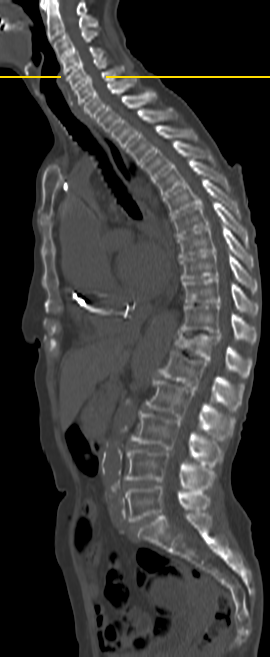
Sagittal CT along the spine; the yellow line, broken over the vertebra, marks the level of the next picture.
The slice is at C5.
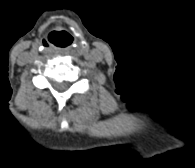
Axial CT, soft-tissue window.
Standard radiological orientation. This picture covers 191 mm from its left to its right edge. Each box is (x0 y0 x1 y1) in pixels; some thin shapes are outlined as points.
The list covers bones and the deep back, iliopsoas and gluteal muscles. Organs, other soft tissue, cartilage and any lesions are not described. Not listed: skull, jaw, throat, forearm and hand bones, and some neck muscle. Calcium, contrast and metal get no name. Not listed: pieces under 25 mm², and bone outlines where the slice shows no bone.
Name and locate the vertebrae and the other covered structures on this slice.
C5: (32 57 79 79) and (32 76 45 88). Part of C6 at outline 38,75 40,79 44,78 58,94 68,91 72,84 80,80 87,80 87,88 84,91 72,91 64,101 61,110 58,110 57,98 51,89 38,79 and (68 72 76 80). Left paraspinal muscles (part): (69 103 93 125). Right paraspinal muscles (part) at (35 108 48 119).